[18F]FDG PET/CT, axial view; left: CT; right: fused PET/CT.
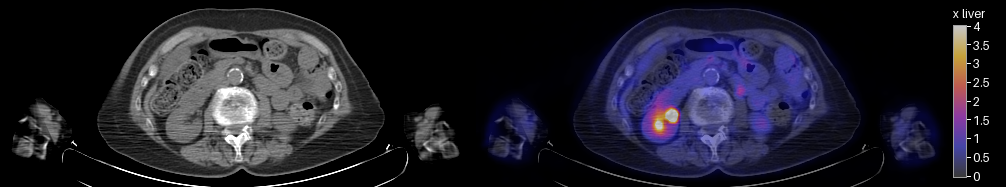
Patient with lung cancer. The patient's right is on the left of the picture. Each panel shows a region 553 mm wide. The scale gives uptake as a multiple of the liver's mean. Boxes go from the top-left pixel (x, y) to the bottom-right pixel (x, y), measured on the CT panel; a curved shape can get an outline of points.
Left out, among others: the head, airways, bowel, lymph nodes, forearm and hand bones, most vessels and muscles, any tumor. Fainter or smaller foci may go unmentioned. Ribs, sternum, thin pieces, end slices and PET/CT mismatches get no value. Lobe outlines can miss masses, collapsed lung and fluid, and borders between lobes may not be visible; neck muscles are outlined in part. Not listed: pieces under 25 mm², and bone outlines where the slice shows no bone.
Abdomen.
[{"structure": "left kidney", "location": "(274, 112) to (295, 130)"}, {"structure": "right kidney", "location": "(166, 104) to (201, 142)", "uptake": "mean uptake 2.0 times the liver's"}, {"structure": "liver", "location": "(145, 87) to (155, 118)"}, {"structure": "pancreas", "location": "(211, 62) to (223, 74)"}, {"structure": "stomach", "location": "(211, 38) to (254, 56)", "uptake": "mean uptake 0.7 times the liver's"}, {"structure": "aorta", "location": "(226, 67) to (243, 84)", "uptake": "mean uptake 0.8 times the liver's"}, {"structure": "inferior vena cava", "location": "(216, 79) to (227, 87)"}, {"structure": "left deep back muscles", "location": "(244, 138) to (287, 163)", "uptake": "mean uptake 0.3 times the liver's"}, {"structure": "right deep back muscles", "location": "(184, 142) to (232, 165)", "uptake": "mean uptake 0.4 times the liver's"}, {"structure": "left psoas", "location": "(259, 98) to (269, 126)"}, {"structure": "right psoas", "location": "(204, 109) to (212, 132)"}, {"structure": "vertebrae (parts of two levels)", "location": "(213, 110) to (243, 124) and (243, 126) to (251, 139) and (226, 133) to (247, 161)"}, {"structure": "right ribs", "location": "(142, 79) to (145, 85) and (147, 120) to (153, 129)"}, {"structure": "left rib", "location": "(329, 70) to (334, 78)"}]
On PET there is increased uptake at (176, 107) to (203, 134), in or next to the right kidney (peak over 4 x liver, where the scale ends).